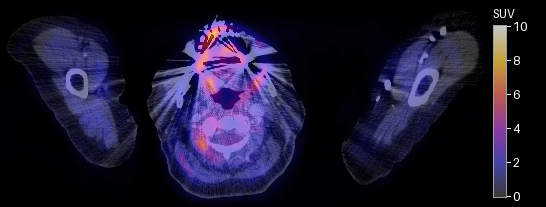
[18F]FDG PET/CT, axial view; fused image.
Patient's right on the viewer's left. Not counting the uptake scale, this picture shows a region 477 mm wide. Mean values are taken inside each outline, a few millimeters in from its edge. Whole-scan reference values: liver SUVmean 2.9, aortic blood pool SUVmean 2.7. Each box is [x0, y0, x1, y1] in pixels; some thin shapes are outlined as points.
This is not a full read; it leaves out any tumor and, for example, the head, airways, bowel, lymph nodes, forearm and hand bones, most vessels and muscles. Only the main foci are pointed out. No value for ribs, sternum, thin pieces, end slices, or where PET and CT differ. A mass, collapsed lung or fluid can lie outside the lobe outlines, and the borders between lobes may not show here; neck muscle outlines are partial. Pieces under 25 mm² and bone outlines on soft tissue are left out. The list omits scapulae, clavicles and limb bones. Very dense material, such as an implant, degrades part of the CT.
Level of the upper cervical spine.
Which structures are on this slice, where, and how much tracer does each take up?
Anatomy and uptake:
- Cervical vertebrae (parts of two levels): [236, 115, 249, 131] and [202, 116, 215, 134] and [217, 116, 236, 129] and [213, 141, 244, 151] and [224, 153, 229, 159]
There is a focus of increased uptake at the level of the upper neck, over 4 cm in front of the spine (peak SUV 7.8 in this picture), at [195, 26, 229, 72]. There is a focus of increased uptake at the level of the upper neck, right of the midline, next to the spine (peak SUV 6.5 in this picture), at [196, 131, 209, 152]. There is a focus of increased uptake at the level of the upper neck, right of the midline, in front of the spine (peak SUV 6.4 in this picture), at [202, 75, 217, 94]. Focal uptake at the level of the upper neck, over 4 cm in front of the spine, near the midline, at [217, 44, 244, 64]: peak SUV 5.9 in this picture. Focal uptake at the level of the upper neck, left of the midline, in front of the spine, at [241, 75, 262, 101]: peak SUV 5.7 in this picture.